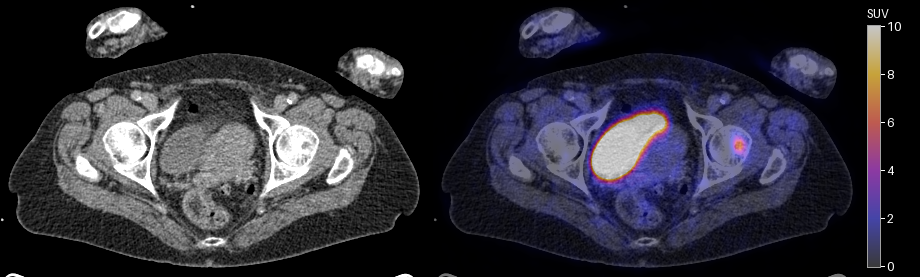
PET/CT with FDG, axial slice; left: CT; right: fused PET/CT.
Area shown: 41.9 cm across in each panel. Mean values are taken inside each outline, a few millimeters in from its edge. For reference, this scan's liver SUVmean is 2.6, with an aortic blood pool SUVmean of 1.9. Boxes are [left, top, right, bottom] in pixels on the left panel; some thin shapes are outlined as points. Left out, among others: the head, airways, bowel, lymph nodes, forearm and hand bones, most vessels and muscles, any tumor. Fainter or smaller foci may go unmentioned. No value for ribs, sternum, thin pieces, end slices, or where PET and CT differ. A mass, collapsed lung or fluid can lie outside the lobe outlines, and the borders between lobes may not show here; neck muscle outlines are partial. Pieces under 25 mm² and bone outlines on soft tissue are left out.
Pelvic level.
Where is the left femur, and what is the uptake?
At [276, 124, 320, 167] and [327, 148, 353, 183]; mean SUV 0.7 away from the focus.
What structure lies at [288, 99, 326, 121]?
Left iliopsoas muscle, mean SUV 0.8.
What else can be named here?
Right femoral artery: [131, 91, 141, 99]
Bladder: [164, 117, 220, 173]; peak above the display maximum of SUV 10
Right gluteus maximus: outline 67,176 147,203 181,229 186,244 183,248 173,247 127,216 83,204 63,187 63,179; mean SUV 0.6
Left gluteus maximus: outline 351,179 360,180 360,190 346,204 302,216 252,244 244,245 239,241 242,228 273,206 326,191; mean SUV 0.5
Left pelvic bone around the acetabulum: outline 253,105 265,114 287,120 289,128 279,137 279,151 288,162 300,163 307,168 303,175 271,188 264,195 262,191 271,173 270,140 268,132 254,116; mean SUV 0.8
Right pelvic bone around the acetabulum: outline 177,100 172,119 156,134 153,143 149,165 153,193 129,176 122,175 114,166 135,159 144,140 147,144 148,136 139,130 137,122 163,112; mean SUV 0.7
Coccyx or lowest sacrum: [202, 237, 224, 245]
Right femoral vein: [142, 92, 156, 108]
Right gluteus medius: [57, 134, 76, 170]; mean SUV 0.7
Left femoral artery: [287, 92, 298, 104]
Right iliopsoas muscle: [103, 96, 138, 116]; mean SUV 1.0
Right femur: [102, 121, 146, 164] and [75, 153, 98, 179]; mean SUV 0.5
Left femoral vein: [273, 96, 286, 111]
On PET there is increased uptake at [156, 110, 235, 182], in or next to the bladder (peak above the display maximum of SUV 10).
Focal uptake in the left femur, at [301, 139, 311, 152]: SUV up to 7.0 here.